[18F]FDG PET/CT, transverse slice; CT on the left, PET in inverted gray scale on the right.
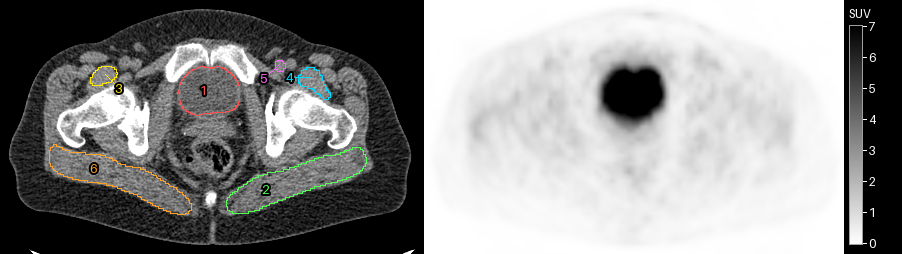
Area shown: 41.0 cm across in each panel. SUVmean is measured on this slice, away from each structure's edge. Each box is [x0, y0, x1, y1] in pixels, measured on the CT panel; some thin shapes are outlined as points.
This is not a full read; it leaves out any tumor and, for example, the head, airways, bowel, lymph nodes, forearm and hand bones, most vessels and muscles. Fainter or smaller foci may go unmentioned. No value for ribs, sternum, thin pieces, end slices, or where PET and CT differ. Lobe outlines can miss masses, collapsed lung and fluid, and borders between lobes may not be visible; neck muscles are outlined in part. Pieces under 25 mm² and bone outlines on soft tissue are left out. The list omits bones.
Pelvic level.
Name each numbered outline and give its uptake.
1: bladder, peak above the display maximum of SUV 7
2: left gluteus maximus, mean SUV 0.5
3: right iliopsoas muscle, mean SUV 0.9
4: left iliopsoas muscle, mean SUV 0.8
5: left femoral vein
6: right gluteus maximus, mean SUV 0.5
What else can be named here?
Left femoral artery: [286, 58, 296, 68]
Right femoral artery: [120, 57, 129, 68]
Right femoral vein: [132, 60, 140, 66]